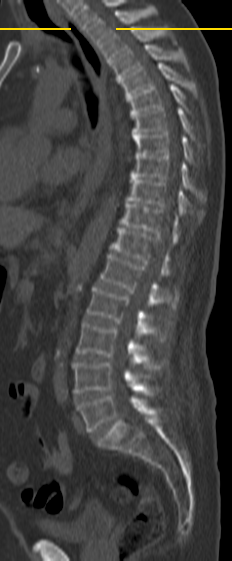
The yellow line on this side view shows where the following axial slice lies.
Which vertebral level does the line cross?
The line crosses the T2 vertebral body.
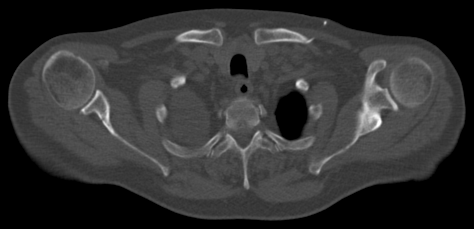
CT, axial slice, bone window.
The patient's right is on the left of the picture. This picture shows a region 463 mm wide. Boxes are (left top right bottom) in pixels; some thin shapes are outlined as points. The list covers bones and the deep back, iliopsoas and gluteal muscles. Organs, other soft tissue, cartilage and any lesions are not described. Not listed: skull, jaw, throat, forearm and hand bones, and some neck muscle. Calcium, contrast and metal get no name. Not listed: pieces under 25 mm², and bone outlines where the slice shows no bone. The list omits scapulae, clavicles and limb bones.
The part of T1 is at (234 97 248 102). T2 vertebra: (223 104 259 128). Part of T3 at outline 256,132 261,132 262,138 278,147 278,152 257,148 248,155 246,188 243,185 242,155 228,148 213,159 211,152 225,139 226,133 240,149 245,149. The left 1st rib is at (296 79 307 90). Left 2nd rib at (308 104 321 118) and (259 106 264 113). The left 3rd rib is at outline 263,126 285,141 298,141 310,136 314,138 309,146 301,149 279,148 264,133. Right 1st rib at (171 76 184 87). Right 2nd rib at (156 105 166 123). The right 3rd rib is at outline 222,128 222,137 209,152 201,155 181,157 170,152 162,143 164,139 188,151 195,151 203,147. The left deep back muscles are at (251 150 283 181). The right deep back muscles are at (205 151 241 184).